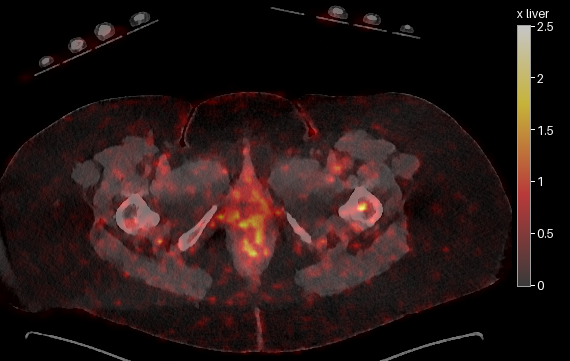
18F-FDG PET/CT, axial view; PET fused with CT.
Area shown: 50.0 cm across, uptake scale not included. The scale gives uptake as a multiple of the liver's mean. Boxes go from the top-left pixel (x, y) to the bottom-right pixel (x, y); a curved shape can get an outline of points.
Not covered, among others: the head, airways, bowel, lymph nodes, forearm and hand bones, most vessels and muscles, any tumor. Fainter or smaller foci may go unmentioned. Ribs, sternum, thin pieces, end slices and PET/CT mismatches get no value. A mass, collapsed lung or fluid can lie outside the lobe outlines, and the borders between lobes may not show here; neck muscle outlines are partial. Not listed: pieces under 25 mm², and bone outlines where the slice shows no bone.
The slice passes through the pelvis.
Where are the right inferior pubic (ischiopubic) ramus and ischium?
Outline (213, 207) (214, 212) (198, 237) (186, 249) (181, 249) (179, 247) (181, 236) (189, 232).
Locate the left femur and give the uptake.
At (341, 185) to (383, 227); mean uptake 0.6 times the liver's.
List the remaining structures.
Left inferior pubic (ischiopubic) ramus and ischium: (288, 216) to (309, 241)
Left gluteus maximus: (300, 228) to (405, 293); mean uptake 0.2 times the liver's
Right femur: (115, 193) to (157, 234); mean uptake 0.4 times the liver's
Right gluteus maximus: outline (101, 233) (113, 237) (144, 259) (182, 263) (194, 268) (207, 277) (207, 287) (203, 292) (191, 295) (127, 273) (98, 252) (95, 237); mean uptake 0.2 times the liver's